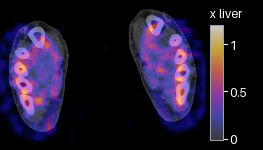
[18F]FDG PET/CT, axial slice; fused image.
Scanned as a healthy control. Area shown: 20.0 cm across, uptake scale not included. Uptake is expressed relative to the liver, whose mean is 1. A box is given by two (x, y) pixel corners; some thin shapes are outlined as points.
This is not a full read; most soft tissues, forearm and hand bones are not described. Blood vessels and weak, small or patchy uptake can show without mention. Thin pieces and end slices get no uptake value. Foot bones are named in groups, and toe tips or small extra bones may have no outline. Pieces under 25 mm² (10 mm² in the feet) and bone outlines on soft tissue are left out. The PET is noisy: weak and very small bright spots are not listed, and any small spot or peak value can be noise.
The slice passes through the ankles or feet.
On this slice:
- Left metatarsals: (169, 34)-(189, 105) and (146, 15)-(163, 36); about 0.6 x liver
- Right metatarsals: (14, 47)-(34, 115) and (29, 26)-(44, 49); about 0.5 x liver